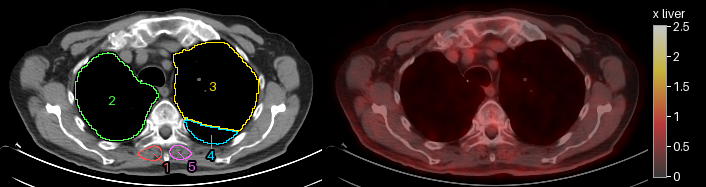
PET/CT with FDG, axial view; left: CT; right: fused PET/CT.
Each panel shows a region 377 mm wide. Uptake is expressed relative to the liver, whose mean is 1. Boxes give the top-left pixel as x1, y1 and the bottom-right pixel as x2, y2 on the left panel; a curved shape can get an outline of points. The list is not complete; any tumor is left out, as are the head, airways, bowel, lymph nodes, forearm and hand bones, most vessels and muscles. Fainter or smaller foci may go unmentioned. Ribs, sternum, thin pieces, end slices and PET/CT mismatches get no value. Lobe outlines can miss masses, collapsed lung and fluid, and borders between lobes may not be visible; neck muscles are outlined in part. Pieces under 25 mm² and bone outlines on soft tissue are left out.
Thoracic level.
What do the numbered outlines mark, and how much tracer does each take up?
1: right deep back muscles, mean uptake 0.4 times the liver's
2: right upper lobe, mean uptake 0.2 times the liver's
3: left upper lobe, mean uptake 0.2 times the liver's
4: left lower lobe
5: left deep back muscles, mean uptake 0.5 times the liver's
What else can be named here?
Left clavicle: x1=182 y1=31 x2=196 y2=44
Right clavicle: x1=128 y1=32 x2=146 y2=47
Left scapula: outline 281,103 285,107 274,115 272,125 263,140 242,148 228,161 216,160 216,158 228,157 245,144 249,145 255,142 270,125 271,107
Right scapula: outline 48,103 58,105 61,123 70,134 88,149 95,150 105,158 112,159 112,161 105,163 97,153 84,148 69,136 62,129 58,117 47,110 46,105
Sternum: x1=137 y1=16 x2=190 y2=36
Vertebrae (parts of two levels): x1=151 y1=101 x2=178 y2=123 and x1=136 y1=122 x2=191 y2=149 and x1=164 y1=153 x2=168 y2=160
Right ribs: x1=109 y1=43 x2=118 y2=49 and x1=74 y1=58 x2=87 y2=73 and x1=69 y1=93 x2=73 y2=103 and x1=76 y1=117 x2=83 y2=130 and x1=139 y1=120 x2=151 y2=136 and x1=100 y1=141 x2=117 y2=148
Left ribs: x1=207 y1=27 x2=219 y2=39 and x1=236 y1=48 x2=248 y2=61 and x1=259 y1=76 x2=263 y2=89 and x1=252 y1=105 x2=261 y2=119 and x1=179 y1=120 x2=186 y2=133 and x1=231 y1=133 x2=244 y2=145